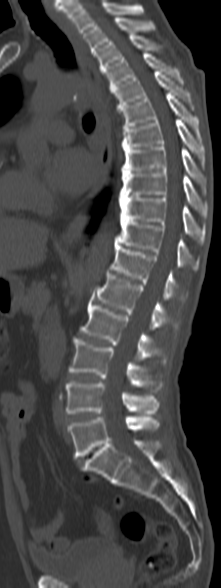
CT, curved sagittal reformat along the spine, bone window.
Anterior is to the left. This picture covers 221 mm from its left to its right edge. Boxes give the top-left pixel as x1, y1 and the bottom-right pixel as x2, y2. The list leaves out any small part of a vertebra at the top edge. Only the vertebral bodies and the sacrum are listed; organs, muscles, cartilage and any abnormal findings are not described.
Vertebral bodies, top to bottom:
- C7: x1=62 y1=0 x2=80 y2=15 (cut by the top edge)
- T1: x1=75 y1=13 x2=92 y2=29
- T2: x1=85 y1=30 x2=105 y2=46
- T3: x1=97 y1=45 x2=119 y2=65
- T4: x1=107 y1=62 x2=131 y2=84
- T5: x1=114 y1=81 x2=143 y2=103
- T6: x1=124 y1=101 x2=154 y2=125
- T7: x1=124 y1=123 x2=162 y2=146
- T8: x1=126 y1=147 x2=165 y2=170
- T9: x1=123 y1=172 x2=166 y2=194
- T10: x1=123 y1=198 x2=165 y2=221
- T11: x1=123 y1=222 x2=162 y2=248
- T12: x1=114 y1=249 x2=155 y2=278
- L1: x1=98 y1=276 x2=142 y2=310
- L2: x1=84 y1=306 x2=126 y2=341
- L3: x1=73 y1=342 x2=111 y2=375
- L4: x1=67 y1=383 x2=103 y2=413
- L5: x1=69 y1=418 x2=107 y2=455
- Sacrum and coccyx: x1=82 y1=441 x2=200 y2=575